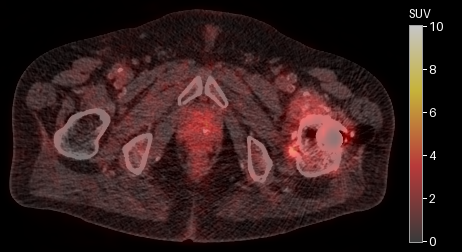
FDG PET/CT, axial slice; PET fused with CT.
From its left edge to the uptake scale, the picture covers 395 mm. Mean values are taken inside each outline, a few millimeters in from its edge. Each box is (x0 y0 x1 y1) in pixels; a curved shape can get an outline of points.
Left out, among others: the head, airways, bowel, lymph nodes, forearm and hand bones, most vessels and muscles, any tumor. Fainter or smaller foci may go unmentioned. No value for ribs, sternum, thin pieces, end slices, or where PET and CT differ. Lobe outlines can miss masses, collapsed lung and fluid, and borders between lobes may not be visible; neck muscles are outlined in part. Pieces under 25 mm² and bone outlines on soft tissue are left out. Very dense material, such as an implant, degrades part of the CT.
Pelvic level.
On this slice:
- Left gluteus maximus: (217 179 355 220); SUVmean 0.8
- Right gluteus maximus: (37 161 167 218); SUVmean 0.7
- Right iliopsoas: (85 85 107 104); SUVmean 0.9
- Left ischium: (248 136 271 183); SUVmean 1.4
- Left pubic bone: (205 76 227 109); SUVmean 1.4
- Right ischium: (123 133 151 175); SUVmean 1.5
- Right pubic body: (179 76 202 106); SUVmean 1.3
- Left femur: (289 113 346 177); SUVmean 2.2
- Right femur: (54 108 109 159); SUVmean 0.6